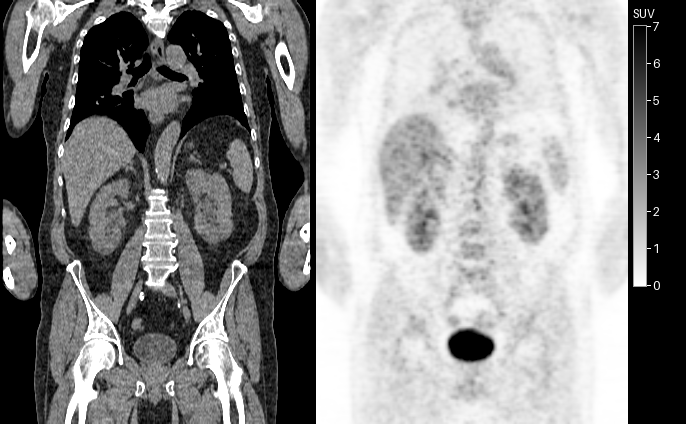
[18F]FDG PET/CT, coronal view; left: CT; right: PET, darker meaning more uptake.
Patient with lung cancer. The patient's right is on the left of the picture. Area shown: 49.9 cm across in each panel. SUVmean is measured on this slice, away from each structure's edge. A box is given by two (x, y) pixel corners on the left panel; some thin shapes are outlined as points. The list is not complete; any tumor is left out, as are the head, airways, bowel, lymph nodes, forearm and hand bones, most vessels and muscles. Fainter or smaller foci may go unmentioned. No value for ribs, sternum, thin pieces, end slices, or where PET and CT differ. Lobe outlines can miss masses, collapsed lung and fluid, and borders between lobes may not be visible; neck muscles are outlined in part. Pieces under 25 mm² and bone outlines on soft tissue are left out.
The plane lies in the middle of the trunk.
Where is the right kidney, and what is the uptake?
At (88, 178)-(128, 252); SUVmean 2.8.
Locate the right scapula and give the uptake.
Outline (55, 0) (60, 0) (63, 4) (76, 4) (84, 0) (93, 1) (83, 3) (65, 16) (61, 22) (54, 25); SUVmean 1.3.
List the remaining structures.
Left adrenal gland: (188, 154)-(198, 160)
Left iliopsoas: outline (177, 216) (180, 216) (184, 221) (199, 255) (201, 271) (203, 272) (201, 290) (204, 293) (215, 293) (226, 268) (229, 268) (229, 273) (231, 274) (231, 280) (226, 292) (215, 304) (215, 307) (203, 318) (195, 316) (190, 298) (185, 292) (185, 287) (179, 275) (177, 249) (179, 238) (173, 226) (173, 221); SUVmean 0.9
Right inferior pubic (ischiopubic) ramus: (135, 381)-(143, 395)
Right ribs: (127, 0)-(132, 5) and (94, 17)-(104, 23) and (142, 17)-(145, 23) and (80, 30)-(85, 37) and (77, 39)-(81, 46) and (74, 56)-(79, 63) and (72, 73)-(76, 83) and (68, 96)-(74, 108) and (63, 120)-(69, 130) and (58, 144)-(62, 157) and (58, 176)-(61, 185) and (62, 208)-(64, 215)
Vertebrae (parts of 8 levels): (165, 0)-(172, 3) and (131, 0)-(184, 20) and (148, 21)-(165, 35) and (155, 189)-(162, 192) and (146, 195)-(168, 213) and (144, 220)-(171, 237) and (142, 242)-(174, 260) and (144, 265)-(173, 284); SUVmean 2.2
Left kidney: (185, 169)-(231, 243); SUVmean 2.9
Left femur: (197, 340)-(243, 423); SUVmean 1.0
Left gluteus minimus: (224, 295)-(243, 359); SUVmean 1.0
Spleen: (226, 139)-(252, 192); SUVmean 1.7
Right lower lobe: (66, 83)-(149, 151); SUVmean 0.7
Right gluteus minimus: (69, 291)-(87, 354); SUVmean 1.0
Pulmonary artery: (179, 66)-(196, 78); SUVmean 2.3
Right ilium and acetabulum: outline (75, 259) (79, 261) (79, 279) (86, 294) (97, 309) (114, 326) (114, 331) (119, 341) (121, 363) (118, 361) (118, 356) (113, 354) (106, 344) (102, 342) (87, 342) (84, 339) (89, 324) (88, 311) (75, 281) (66, 269) (66, 266); SUVmean 1.4
Right adrenal gland: (124, 159)-(135, 173)
Urinary bladder: (133, 332)-(176, 361); peak above SUV 7, the top of the scale
Left lower lobe: (181, 94)-(248, 136); SUVmean 0.6
Left atrium: (141, 86)-(175, 112); SUVmean 2.1
Aorta: (154, 122)-(180, 183) and (166, 45)-(184, 68); SUVmean 1.9
Stomach: (188, 143)-(191, 145)
Left inferior pubic (ischiopubic) ramus: (166, 381)-(173, 395)
Left iliac vein: (161, 281)-(175, 295) and (183, 306)-(189, 318); SUVmean 1.7
Left scapula: (228, 0)-(262, 23); SUVmean 1.1
Right upper lobe: (77, 13)-(146, 83); SUVmean 0.6
Right middle lobe: (92, 81)-(115, 87)
Right humerus: (23, 0)-(54, 72); SUVmean 0.8
Left upper lobe: (168, 11)-(239, 95); SUVmean 0.6
Right iliopsoas: outline (136, 229) (140, 231) (138, 264) (135, 268) (128, 294) (123, 298) (114, 320) (110, 320) (89, 297) (85, 290) (85, 285) (93, 295) (110, 294) (116, 265) (127, 240); SUVmean 0.8
Left ilium and acetabulum: outline (235, 259) (246, 266) (246, 271) (232, 287) (222, 313) (221, 324) (227, 340) (224, 342) (208, 340) (199, 348) (195, 348) (191, 356) (192, 363) (190, 365) (188, 363) (190, 343) (197, 326) (216, 307) (216, 304) (227, 292) (232, 280) (232, 263); SUVmean 1.4
Liver: (62, 116)-(135, 224); SUVmean 2.4
Right gluteus medius: (49, 276)-(74, 365); SUVmean 1.1
Right iliac vein: (127, 278)-(142, 314); SUVmean 2.0
Right femur: (65, 340)-(114, 423); SUVmean 1.0
Left ribs: (207, 11)-(215, 18) and (224, 21)-(229, 27) and (229, 34)-(234, 40) and (232, 47)-(237, 57) and (235, 64)-(240, 74) and (239, 84)-(245, 95) and (244, 103)-(248, 115) and (251, 129)-(255, 140) and (255, 158)-(258, 166)
Left gluteus medius: (236, 276)-(257, 355); SUVmean 1.0
Left humerus: (275, 43)-(293, 89) and (265, 8)-(267, 12); SUVmean 0.5
Portal and splenic vein: (219, 163)-(225, 168)
On PET there is increased uptake at (197, 180)-(202, 185), (205, 203)-(213, 213) and (207, 223)-(214, 232), in or next to the left kidney (highest among them: peak SUV 5.2 in this picture). Increased uptake in or close to the right kidney lies at (100, 221)-(109, 234), (103, 238)-(106, 243) and (109, 210)-(117, 217); brightest of these: peak SUV 5.3 in this picture.